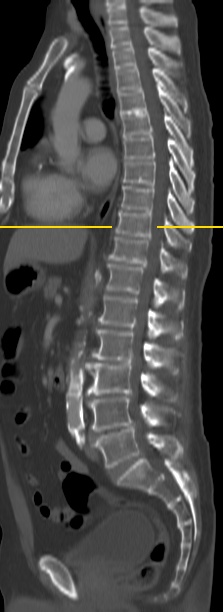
The yellow line on this side view shows where the following axial slice lies.
Level: T10.
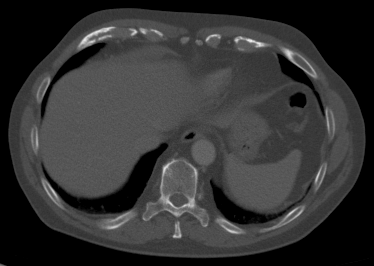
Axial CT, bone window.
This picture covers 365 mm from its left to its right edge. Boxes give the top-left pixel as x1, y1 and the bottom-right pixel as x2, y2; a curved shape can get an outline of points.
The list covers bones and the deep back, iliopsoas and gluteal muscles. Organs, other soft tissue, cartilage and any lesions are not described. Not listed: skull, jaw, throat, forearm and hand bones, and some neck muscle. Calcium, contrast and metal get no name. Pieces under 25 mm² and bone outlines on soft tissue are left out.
Labeled structures:
Part of T9: x1=173 y1=221 x2=180 y2=236
T10 vertebra: x1=142 y1=159 x2=208 y2=226
Left 6th rib: outline 284,50 292,51 303,57 311,65 317,74 317,78 293,63
Left 7th rib: x1=326 y1=108 x2=334 y2=139
Left 8th rib: x1=315 y1=164 x2=326 y2=192
Left 9th rib: x1=259 y1=207 x2=303 y2=232
Left 10th rib: x1=215 y1=216 x2=243 y2=233
Right 6th rib: x1=78 y1=31 x2=97 y2=50
Right 7th rib: x1=36 y1=77 x2=49 y2=103
Right 8th rib: x1=32 y1=127 x2=38 y2=155
Right 9th rib: x1=42 y1=179 x2=66 y2=210
Right 10th rib: x1=101 y1=210 x2=136 y2=229
Left deep back muscles: x1=182 y1=219 x2=229 y2=244
Right deep back muscles: x1=124 y1=214 x2=172 y2=238